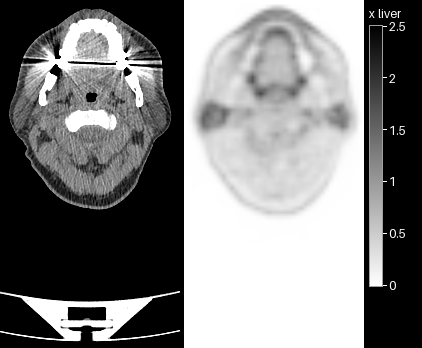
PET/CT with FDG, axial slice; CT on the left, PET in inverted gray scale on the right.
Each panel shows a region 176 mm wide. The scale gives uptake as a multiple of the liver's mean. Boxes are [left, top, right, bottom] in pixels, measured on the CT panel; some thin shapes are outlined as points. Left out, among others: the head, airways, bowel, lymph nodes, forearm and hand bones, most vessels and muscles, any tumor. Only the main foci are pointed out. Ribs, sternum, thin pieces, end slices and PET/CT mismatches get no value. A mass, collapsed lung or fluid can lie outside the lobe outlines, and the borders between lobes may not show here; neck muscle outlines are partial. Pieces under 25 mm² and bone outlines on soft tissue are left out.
Level of the upper cervical spine.
Outlined structures:
Cervical vertebrae (parts of two levels): [69, 110, 107, 129] and [112, 116, 114, 128]; mean uptake 0.6 times the liver's
A focus of increased uptake lies at the level of the upper neck, right of the midline, in front of the spine, at [72, 89, 81, 96]; peak uptake 1.8 times the liver's mean. Focal uptake at the level of the upper neck, left of the midline, in front of the spine, at [114, 78, 120, 84]: peak uptake 1.7 times the liver's mean. Focal uptake at the level of the upper neck, left of the midline, in front of the spine, at [105, 88, 111, 95]: peak uptake 1.6 times the liver's mean. A focus of increased uptake lies at the level of the upper neck, far right of the midline, at [18, 108, 26, 125]; peak uptake 1.5 times the liver's mean. A focus of increased uptake lies at the level of the upper neck, far right of the midline, at [38, 109, 41, 118]; peak uptake 1.5 times the liver's mean.